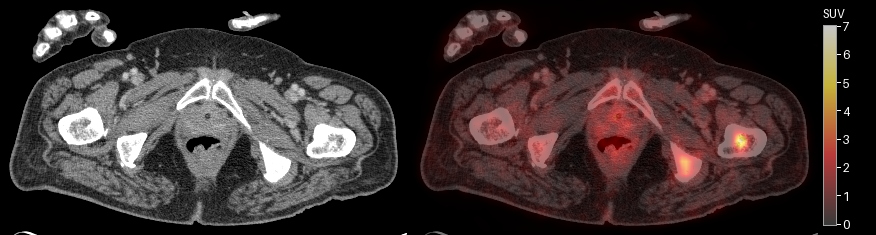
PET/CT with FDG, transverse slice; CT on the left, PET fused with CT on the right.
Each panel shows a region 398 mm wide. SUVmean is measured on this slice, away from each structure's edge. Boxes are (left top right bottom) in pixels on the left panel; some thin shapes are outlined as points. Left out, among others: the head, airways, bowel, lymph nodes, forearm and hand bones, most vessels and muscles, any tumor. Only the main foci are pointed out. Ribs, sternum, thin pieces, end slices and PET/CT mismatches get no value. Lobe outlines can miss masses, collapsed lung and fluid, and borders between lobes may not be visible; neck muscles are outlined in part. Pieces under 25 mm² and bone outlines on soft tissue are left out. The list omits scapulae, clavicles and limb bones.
Pelvis.
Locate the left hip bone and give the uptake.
At (258 141 289 181) and outline 219,79 228,87 251,131 226,106 212,97 213,85; SUVmean 1.9.
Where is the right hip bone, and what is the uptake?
At (118 133 146 168) and (176 78 209 109); SUVmean 1.8.
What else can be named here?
Left gluteus maximus: (230 170 346 211); SUVmean 0.5
Right gluteus maximus: (53 153 171 206); SUVmean 0.5
Right iliopsoas: (90 82 117 111); SUVmean 0.7
Left iliopsoas: (306 105 326 124); SUVmean 1.1
There is also increased uptake at (325 135 334 146) (peak SUV 6.4 in this picture), outside the named organs.